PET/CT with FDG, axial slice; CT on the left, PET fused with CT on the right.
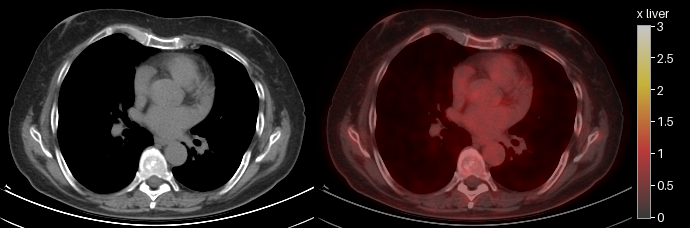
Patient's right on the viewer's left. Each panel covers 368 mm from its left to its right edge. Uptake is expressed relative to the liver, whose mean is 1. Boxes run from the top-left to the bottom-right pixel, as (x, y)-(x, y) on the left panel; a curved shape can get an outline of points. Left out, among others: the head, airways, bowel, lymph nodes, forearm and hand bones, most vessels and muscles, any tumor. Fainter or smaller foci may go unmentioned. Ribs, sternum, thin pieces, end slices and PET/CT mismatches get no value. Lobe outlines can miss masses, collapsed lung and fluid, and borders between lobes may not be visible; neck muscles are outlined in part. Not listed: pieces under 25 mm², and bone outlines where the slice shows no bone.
Chest.
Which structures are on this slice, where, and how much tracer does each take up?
| Structure | Location | Uptake |
|---|---|---|
| lower lobe of the left lung | (173, 129)-(252, 191) | about 0.3 x liver |
| lower lobe of the right lung | (57, 115)-(152, 193) | about 0.3 x liver |
| middle lobe of the right lung | (59, 37)-(155, 124) | about 0.2 x liver |
| upper lobe of the left lung | (192, 46)-(257, 136) | about 0.3 x liver |
| upper lobe of the right lung | (103, 34)-(124, 40) and (59, 107)-(68, 115) | - |
| heart muscle | (187, 79)-(208, 99) | - |
| left atrium | (146, 106)-(191, 134) | about 0.7 x liver |
| right atrium | (132, 68)-(151, 98) | about 0.7 x liver |
| right ventricle | (149, 55)-(198, 87) | about 0.6 x liver |
| aorta | (151, 79)-(178, 102) and (165, 140)-(187, 165) | about 0.8 x liver |
| left paraspinal muscles | (158, 194)-(193, 208) | about 0.3 x liver |
| right paraspinal muscles | (119, 193)-(148, 208) | about 0.4 x liver |
| left scapula | (256, 132)-(279, 161) | - |
| right scapula | (31, 128)-(50, 156) | - |
| sternum | (147, 35)-(177, 49) | - |
| vertebrae (parts of three levels) | (140, 149)-(167, 179) and (141, 183)-(147, 188) and (161, 184)-(167, 187) and (140, 187)-(169, 199) and (150, 201)-(154, 207) | - |
| right ribs | (90, 30)-(108, 42) and (57, 64)-(68, 82) and (51, 108)-(57, 132) and outline (57, 152) (61, 155) (73, 179) (85, 191) (85, 194) (77, 191) (70, 184) (60, 166) (56, 155) and (129, 174)-(140, 189) | - |
| left ribs | (227, 50)-(246, 64) and (256, 84)-(263, 99) and (256, 115)-(263, 135) and outline (247, 152) (249, 152) (249, 157) (243, 172) (227, 191) (220, 193) (239, 168) (243, 156) and (167, 173)-(177, 189) | - |